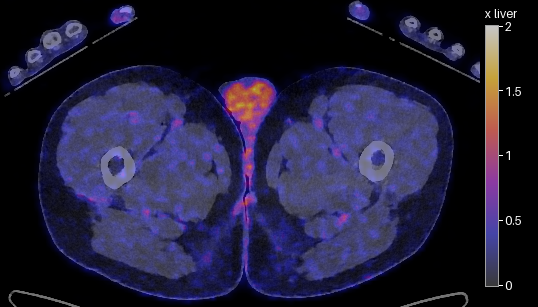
PET/CT with FDG, axial slice; PET fused with CT.
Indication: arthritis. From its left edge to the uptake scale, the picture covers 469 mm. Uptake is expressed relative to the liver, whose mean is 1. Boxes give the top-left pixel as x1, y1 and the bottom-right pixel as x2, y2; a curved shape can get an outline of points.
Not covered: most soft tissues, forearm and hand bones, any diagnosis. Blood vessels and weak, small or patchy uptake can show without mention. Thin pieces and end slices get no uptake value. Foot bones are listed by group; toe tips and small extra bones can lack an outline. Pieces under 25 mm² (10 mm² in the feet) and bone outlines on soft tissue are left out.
Thigh level.
[{"structure": "left gluteus maximus", "location": "x1=313 y1=204 x2=392 y2=272"}, {"structure": "right gluteus maximus", "location": "x1=95 y1=212 x2=187 y2=274"}, {"structure": "left femur", "location": "x1=359 y1=138 x2=393 y2=180"}, {"structure": "right femur", "location": "x1=100 y1=146 x2=135 y2=190"}]
A focus of increased uptake lies between the thighs, at x1=224 y1=81 x2=273 y2=129; peak uptake 1.7 times the liver's mean.